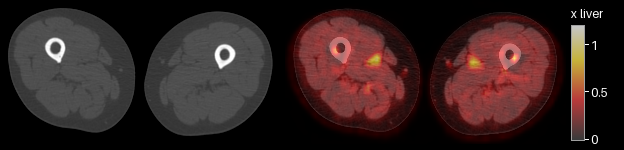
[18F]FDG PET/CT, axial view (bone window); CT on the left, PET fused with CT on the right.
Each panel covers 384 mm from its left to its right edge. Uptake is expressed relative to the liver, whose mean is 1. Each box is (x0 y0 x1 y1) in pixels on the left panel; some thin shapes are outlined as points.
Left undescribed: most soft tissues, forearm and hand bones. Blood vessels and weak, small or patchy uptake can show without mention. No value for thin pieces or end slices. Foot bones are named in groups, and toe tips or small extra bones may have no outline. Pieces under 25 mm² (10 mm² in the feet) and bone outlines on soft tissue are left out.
Thighs.
Structures:
Left femur: (214 43 235 69); mean uptake 0.3 times the liver's
Right femur: (44 37 65 62); mean uptake 0.3 times the liver's